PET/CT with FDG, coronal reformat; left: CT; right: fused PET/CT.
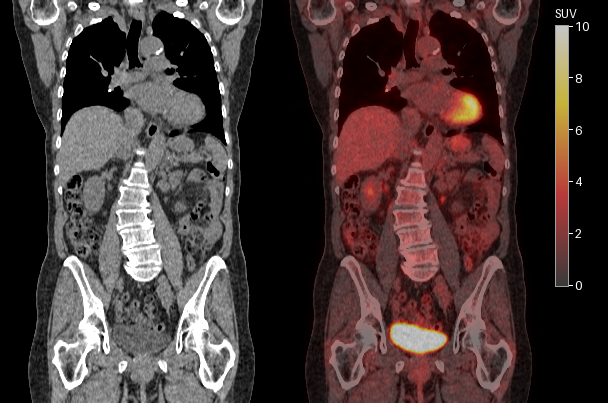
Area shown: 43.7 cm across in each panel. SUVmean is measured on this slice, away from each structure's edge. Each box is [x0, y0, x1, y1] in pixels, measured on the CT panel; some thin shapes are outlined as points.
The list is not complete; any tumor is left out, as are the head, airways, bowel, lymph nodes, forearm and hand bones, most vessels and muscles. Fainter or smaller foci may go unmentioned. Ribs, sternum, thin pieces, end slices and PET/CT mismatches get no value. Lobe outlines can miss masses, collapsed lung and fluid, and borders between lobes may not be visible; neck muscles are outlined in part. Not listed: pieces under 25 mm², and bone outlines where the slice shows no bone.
The plane lies in the middle of the trunk.
Anatomy and uptake:
- Left adrenal gland: [162, 159, 168, 170] and [159, 169, 163, 175]
- Right adrenal gland: [112, 156, 117, 158]
- Urinary bladder: [113, 324, 169, 353]; peak above SUV 10, the top of the scale
- Left kidney: [175, 202, 184, 211]
- Right kidney: [83, 174, 103, 211]; SUVmean 2.4
- Liver: [59, 107, 124, 183]; SUVmean 2.5
- Left lower lobe: outline 193,126 201,126 206,131 216,131 217,133 223,133 225,141 218,138 212,132 204,132 203,130 192,130 194,128 and [170, 133, 177, 134]
- Right lower lobe: outline 115,90 121,92 121,96 128,101 124,108 114,110 102,104 84,106 70,114 61,130 62,103 65,103 71,97 111,96; SUVmean 0.8
- Right middle lobe: [62, 84, 112, 102]; SUVmean 0.6
- Left upper lobe: [152, 11, 222, 132]; SUVmean 0.6
- Right upper lobe: [63, 17, 124, 87]; SUVmean 0.5
- Pancreas: [171, 154, 202, 164]; SUVmean 1.7
- Spleen: [204, 135, 227, 171]; SUVmean 1.9
- Stomach: [169, 135, 194, 153]; SUVmean 3.1
- Myocardium: [167, 92, 204, 126]; SUVmean 5.5
- Left atrium: [130, 82, 173, 113]; SUVmean 1.8
- Left ventricle: [169, 97, 194, 119]; SUVmean 4.8
- Aorta: [145, 133, 165, 170] and [141, 37, 161, 53]; SUVmean 1.9
- Left iliac vein: [158, 276, 172, 305]; SUVmean 1.8
- Inferior vena cava: [115, 109, 144, 160]; SUVmean 1.7
- Pulmonary artery: [115, 71, 144, 83] and [150, 56, 166, 70]; SUVmean 1.6
- Left gluteus medius: [211, 270, 232, 336]; SUVmean 1.0
- Right gluteus medius: [49, 268, 74, 342]; SUVmean 0.8
- Left gluteus minimus: outline 208,294 210,296 210,316 221,334 220,338 214,336 214,332 205,318 204,302; SUVmean 1.1
- Right gluteus minimus: outline 75,287 78,287 82,296 83,312 81,320 72,333 65,338 59,338 60,334 68,327 75,312; SUVmean 1.0
- Left iliopsoas: outline 152,195 158,202 161,213 165,217 179,246 180,286 183,287 188,277 194,274 200,266 204,266 201,282 186,303 180,303 176,289 167,275 166,264 162,256 162,242 155,231 155,217 151,213 152,204 150,199; SUVmean 0.9
- Right iliopsoas: [84, 208, 121, 303]; SUVmean 0.8
- Left ilium and acetabulum: outline 214,255 220,257 226,269 219,269 216,272 205,294 202,316 207,324 207,329 206,331 193,331 188,335 183,333 180,337 182,348 178,353 176,339 183,309 202,282 209,259; SUVmean 1.1
- Left inferior pubic (ischiopubic) ramus: [157, 360, 166, 372]
- Right ilium and acetabulum: outline 70,255 74,255 80,262 91,290 102,304 103,321 105,322 108,341 108,351 106,353 103,350 102,336 99,338 89,331 81,331 79,327 84,318 82,292 73,272 67,265 63,265 65,259; SUVmean 1.1
- Right inferior pubic (ischiopubic) ramus: [118, 360, 126, 372]
- Sacrum: [126, 266, 159, 280]; SUVmean 1.8
- Left clavicle: [176, 0, 186, 6]
- Right clavicle: [89, 2, 98, 10]
- Left femur: [184, 328, 234, 391]; SUVmean 0.7
- Right femur: [53, 328, 99, 389]; SUVmean 0.7
- Left humerus: [216, 0, 243, 23]; SUVmean 0.6
- Right humerus: [31, 0, 58, 25]; SUVmean 0.6
- Left scapula: [201, 2, 206, 6]
- Right scapula: [69, 2, 75, 8]
- Vertebrae (parts of 7 levels): [130, 0, 141, 3] and [137, 152, 141, 153] and [136, 161, 141, 164] and [124, 169, 147, 186] and [118, 187, 147, 205] and [117, 208, 150, 228] and [120, 225, 154, 248] and [123, 246, 161, 265]; SUVmean 2.1
- Right ribs: [89, 19, 100, 23] and [75, 24, 82, 35] and [66, 37, 70, 46] and [62, 51, 67, 61] and [60, 67, 65, 78] and [57, 86, 62, 96] and [56, 111, 61, 121] and [56, 137, 59, 147] and [54, 165, 58, 173] and [59, 186, 60, 192]
- Left ribs: [173, 13, 182, 18] and [191, 21, 198, 27] and [205, 34, 210, 42] and [211, 47, 215, 55] and [214, 62, 218, 70] and [219, 82, 223, 95] and [222, 107, 225, 117] and [225, 133, 227, 141] and [228, 159, 231, 168] and [226, 187, 229, 194]
On PET there is increased uptake at [91, 187, 95, 194], in or next to the right kidney (peak SUV 4.5 in this picture).